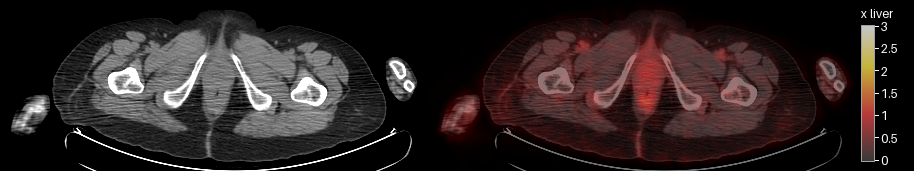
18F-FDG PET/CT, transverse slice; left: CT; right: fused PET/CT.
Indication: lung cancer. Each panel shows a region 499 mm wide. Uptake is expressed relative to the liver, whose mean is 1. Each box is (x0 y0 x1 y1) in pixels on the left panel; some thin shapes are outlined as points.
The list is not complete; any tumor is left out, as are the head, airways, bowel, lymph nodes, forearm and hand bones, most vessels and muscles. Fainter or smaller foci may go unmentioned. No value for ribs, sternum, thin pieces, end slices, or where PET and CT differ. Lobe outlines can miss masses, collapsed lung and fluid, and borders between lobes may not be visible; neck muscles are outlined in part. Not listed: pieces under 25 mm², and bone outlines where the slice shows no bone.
Pelvis.
Anatomy and uptake:
Left gluteus maximus: (237 111 330 136); mean uptake 0.2 times the liver's
Right gluteus maximus: (95 95 182 130); mean uptake 0.3 times the liver's
Right iliopsoas: (134 61 138 66)
Left inferior pubic (ischiopubic) ramus and ischium: outline 230,54 239,60 251,83 270,97 267,108 258,110 252,105; mean uptake 0.3 times the liver's
Right inferior pubic (ischiopubic) ramus and ischium: outline 204,54 184,100 176,107 167,104 164,100 165,92 182,86; mean uptake 0.3 times the liver's
Left femur: (291 77 326 105); mean uptake 0.3 times the liver's
Right femur: (108 67 143 94); mean uptake 0.3 times the liver's